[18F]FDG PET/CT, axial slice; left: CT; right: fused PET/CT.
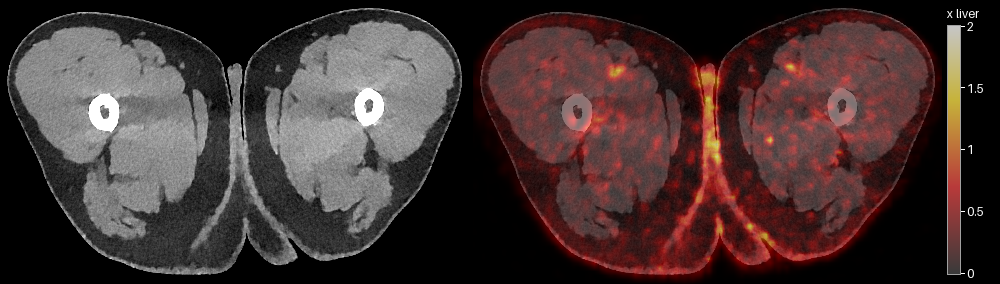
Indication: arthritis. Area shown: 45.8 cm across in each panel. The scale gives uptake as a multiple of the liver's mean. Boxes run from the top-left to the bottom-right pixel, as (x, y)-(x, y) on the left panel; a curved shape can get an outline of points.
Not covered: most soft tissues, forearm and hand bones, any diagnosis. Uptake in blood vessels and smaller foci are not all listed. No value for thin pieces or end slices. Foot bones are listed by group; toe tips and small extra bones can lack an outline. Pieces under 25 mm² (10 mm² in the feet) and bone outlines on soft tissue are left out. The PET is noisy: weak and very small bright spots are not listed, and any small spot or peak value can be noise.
The slice passes through the thighs.
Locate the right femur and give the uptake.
At (89, 92)-(119, 130); mean uptake 0.2 times the liver's.
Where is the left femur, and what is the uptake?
At (355, 86)-(384, 125); mean uptake 0.2 times the liver's.
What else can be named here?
Right gluteus maximus: (94, 198)-(134, 234); mean uptake 0.2 times the liver's
An area of increased uptake lies between the thighs, covering (221, 68)-(248, 167); peak uptake 1.7 times the liver's mean. A focus of increased uptake lies in the left thigh, at (272, 223)-(281, 231); peak uptake 1.6 times the liver's mean. Focal uptake in the left thigh, at (312, 63)-(327, 75): peak uptake 1.5 times the liver's mean. A focus of increased uptake lies in the left thigh, at (282, 230)-(302, 248); peak uptake 1.4 times the liver's mean. A blood vessel, other physiologic uptake, inflammation or a lesion can look like this.